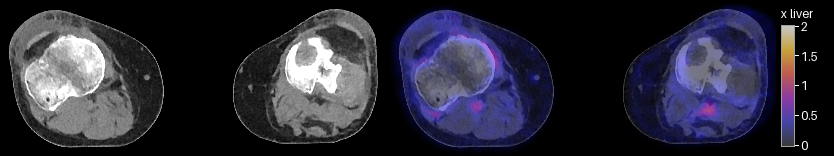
FDG PET/CT, axial view; CT on the left, PET fused with CT on the right.
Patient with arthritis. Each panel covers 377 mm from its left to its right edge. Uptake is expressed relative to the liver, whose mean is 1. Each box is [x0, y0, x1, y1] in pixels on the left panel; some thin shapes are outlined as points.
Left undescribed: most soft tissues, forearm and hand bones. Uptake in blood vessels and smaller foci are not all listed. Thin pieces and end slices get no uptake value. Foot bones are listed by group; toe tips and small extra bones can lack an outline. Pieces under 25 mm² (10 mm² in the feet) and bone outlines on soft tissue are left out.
At or near the knees.
| Structure | Location | Uptake |
|---|---|---|
| left tibia | [286, 37, 361, 97] | mean uptake 0.1 times the liver's |
| right tibia | [24, 35, 105, 109] | mean uptake 0.1 times the liver's |